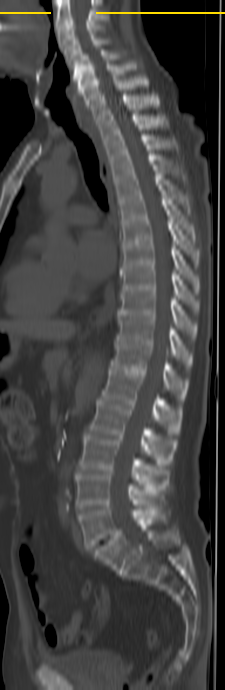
Sagittal CT along the spine; the yellow line, broken over the vertebra, marks the level of the next picture.
Level: C2.
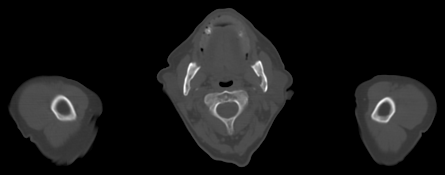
CT, axial slice, bone window.
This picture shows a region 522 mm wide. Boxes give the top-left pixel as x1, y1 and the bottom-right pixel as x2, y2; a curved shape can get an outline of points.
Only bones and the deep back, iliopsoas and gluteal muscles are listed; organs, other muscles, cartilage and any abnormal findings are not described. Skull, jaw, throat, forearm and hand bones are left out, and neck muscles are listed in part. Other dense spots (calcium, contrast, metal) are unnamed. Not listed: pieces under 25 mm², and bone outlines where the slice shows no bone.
On this slice:
C2 vertebra: outline 239,90 244,91 247,98 232,123 230,134 226,125 209,110 212,103 206,104 204,98 211,93
Left humerus: x1=371 y1=96 x2=395 y2=123
Right humerus: x1=50 y1=95 x2=76 y2=121